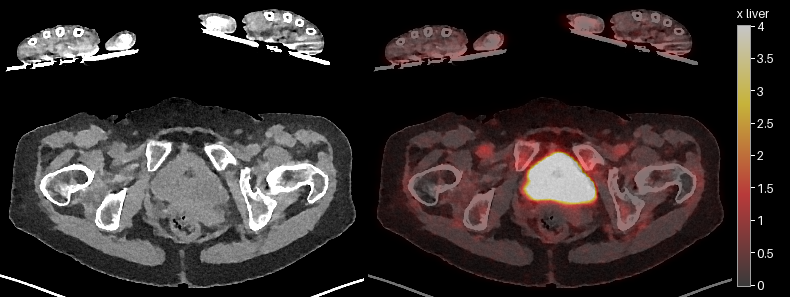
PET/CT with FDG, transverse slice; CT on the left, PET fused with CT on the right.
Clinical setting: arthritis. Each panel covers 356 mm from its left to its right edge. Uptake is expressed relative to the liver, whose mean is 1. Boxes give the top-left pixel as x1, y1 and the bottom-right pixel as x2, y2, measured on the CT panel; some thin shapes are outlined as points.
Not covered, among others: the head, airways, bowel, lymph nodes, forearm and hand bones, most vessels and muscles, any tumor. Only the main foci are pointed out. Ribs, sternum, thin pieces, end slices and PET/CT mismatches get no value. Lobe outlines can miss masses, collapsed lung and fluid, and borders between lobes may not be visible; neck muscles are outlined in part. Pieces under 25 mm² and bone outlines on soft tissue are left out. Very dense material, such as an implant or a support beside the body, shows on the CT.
Pelvis.
Urinary bladder x1=151 y1=153 x2=227 y2=204: peak above 4 times the liver's mean, the top of the scale. The left femoral artery is at x1=253 y1=145 x2=260 y2=152. Left femoral vein: x1=244 y1=145 x2=252 y2=153. The left gluteus maximus is at outline 317,205 322,206 319,219 302,235 277,249 239,261 209,262 206,259 207,250 216,245 262,236, mean uptake 0.2 times the liver's. The right gluteus maximus is at outline 49,210 82,220 106,236 151,245 159,251 160,261 146,264 92,246 56,227, mean uptake 0.2 times the liver's. Left iliopsoas x1=264 y1=146 x2=288 y2=162: mean uptake 0.3 times the liver's. Right iliopsoas x1=83 y1=150 x2=102 y2=167: mean uptake 0.2 times the liver's. Left hip bone, x1=240 y1=172 x2=275 y2=230, mean uptake 0.4 times the liver's. The left pubic bone is at x1=185 y1=141 x2=233 y2=169, mean uptake 0.9 times the liver's. Right ischium, x1=95 y1=192 x2=124 y2=230, mean uptake 0.4 times the liver's. Right pubic bone x1=147 y1=138 x2=181 y2=172: mean uptake 1.0 times the liver's. Left femur, x1=268 y1=164 x2=329 y2=203, mean uptake 0.2 times the liver's. Right femur, x1=39 y1=164 x2=94 y2=204, mean uptake 0.2 times the liver's.